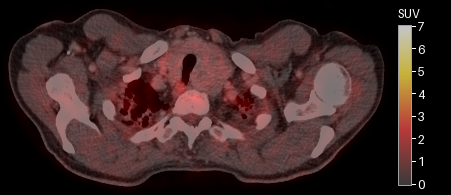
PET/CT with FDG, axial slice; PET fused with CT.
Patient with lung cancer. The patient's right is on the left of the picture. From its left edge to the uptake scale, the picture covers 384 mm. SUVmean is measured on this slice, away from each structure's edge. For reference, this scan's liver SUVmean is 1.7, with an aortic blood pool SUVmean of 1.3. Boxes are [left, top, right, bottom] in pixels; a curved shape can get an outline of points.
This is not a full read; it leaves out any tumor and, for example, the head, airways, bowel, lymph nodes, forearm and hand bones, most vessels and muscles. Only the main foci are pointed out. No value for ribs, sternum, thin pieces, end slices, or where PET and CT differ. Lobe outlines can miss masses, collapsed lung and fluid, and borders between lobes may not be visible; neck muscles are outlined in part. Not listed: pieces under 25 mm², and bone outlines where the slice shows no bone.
Level of the thoracic inlet.
[{"structure": "left upper lobe", "location": "[239, 100, 250, 106]"}, {"structure": "right upper lobe", "location": "[120, 80, 166, 125]"}, {"structure": "left thyroid lobe", "location": "[195, 40, 212, 67]", "uptake": "SUVmean about 1.0, below the liver"}, {"structure": "right thyroid lobe", "location": "outline 194,40 194,52 190,51 183,57 179,75 175,77 169,69 172,59 190,41"}, {"structure": "left deep back muscles", "location": "[196, 135, 226, 157]", "uptake": "SUVmean about 0.6"}, {"structure": "right deep back muscles", "location": "[157, 135, 184, 156]", "uptake": "SUVmean about 0.6"}, {"structure": "left clavicle", "location": "[231, 53, 254, 73]"}, {"structure": "right clavicle", "location": "[139, 41, 168, 63]", "uptake": "SUVmean about 0.7"}, {"structure": "left humerus", "location": "[312, 63, 350, 106]", "uptake": "SUVmean about 0.3"}, {"structure": "left scapula", "location": "[284, 91, 336, 121] and [311, 125, 334, 156]", "uptake": "SUVmean about 0.6"}, {"structure": "right scapula", "location": "outline 56,74 65,74 72,80 76,95 88,108 88,120 99,131 99,134 84,123 71,121 65,133 73,152 63,147 56,126 60,105 46,89 46,83", "uptake": "SUVmean about 0.8"}, {"structure": "vertebrae (parts of two levels)", "location": "[175, 91, 209, 113] and [159, 117, 184, 140] and [199, 118, 210, 123] and [177, 124, 209, 147] and [210, 126, 226, 140]", "uptake": "SUVmean about 1.6"}, {"structure": "right ribs", "location": "[124, 69, 139, 82] and [103, 101, 115, 119] and outline 172,112 156,136 138,142 131,139 140,131 154,126"}, {"structure": "left ribs", "location": "[251, 86, 264, 97] and [257, 115, 269, 128] and [220, 123, 239, 137]"}]